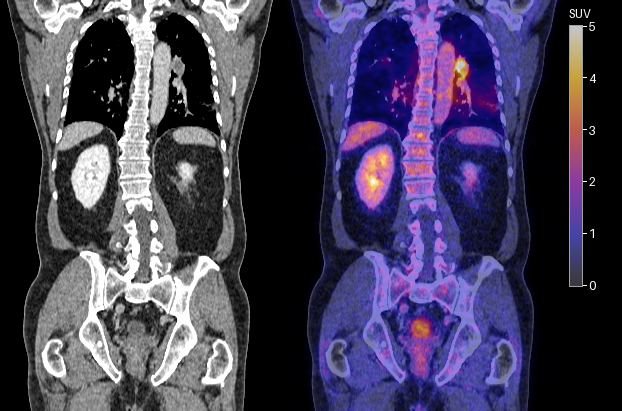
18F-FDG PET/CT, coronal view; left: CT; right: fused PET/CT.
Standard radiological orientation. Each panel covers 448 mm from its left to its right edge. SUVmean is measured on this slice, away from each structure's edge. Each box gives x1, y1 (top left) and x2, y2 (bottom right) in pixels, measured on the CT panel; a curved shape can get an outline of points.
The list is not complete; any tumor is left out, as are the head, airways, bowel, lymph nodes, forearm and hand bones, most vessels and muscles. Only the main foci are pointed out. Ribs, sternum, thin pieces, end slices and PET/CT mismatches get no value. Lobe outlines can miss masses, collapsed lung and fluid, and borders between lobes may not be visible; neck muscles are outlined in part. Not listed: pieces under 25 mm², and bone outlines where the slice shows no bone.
The plane lies in the back part of the trunk.
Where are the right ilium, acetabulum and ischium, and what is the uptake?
Outline 80,251 97,253 100,264 104,268 104,277 102,278 102,307 104,309 99,309 95,316 102,328 110,361 116,371 119,372 119,378 116,382 99,365 79,337 80,328 89,316 89,298 92,282 91,270 87,261 81,256; SUVmean 1.2.
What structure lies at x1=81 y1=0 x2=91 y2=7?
Right clavicle.
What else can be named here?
Left gluteus maximus: x1=213 y1=402 x2=217 y2=410
Right gluteus minimus: x1=83 y1=304 x2=86 y2=311 and x1=73 y1=321 x2=79 y2=329
Right upper lobe: x1=72 y1=19 x2=132 y2=78; SUVmean 0.9, well below the liver
Left gluteus medius: x1=196 y1=268 x2=233 y2=337; SUVmean 0.7
Left clavicle: x1=191 y1=0 x2=199 y2=3
Right scapula: x1=45 y1=2 x2=82 y2=33 and x1=46 y1=86 x2=48 y2=93; SUVmean 1.0
Right femur: x1=42 y1=340 x2=64 y2=376; SUVmean 0.4
Aorta: x1=150 y1=43 x2=170 y2=125; SUVmean 2.1, below the liver
Left femur: x1=202 y1=340 x2=231 y2=386; SUVmean 0.5
Right ribs: x1=105 y1=2 x2=116 y2=10 and x1=119 y1=15 x2=126 y2=20 and x1=80 y1=23 x2=90 y2=33 and x1=127 y1=26 x2=130 y2=35 and x1=70 y1=41 x2=77 y2=50 and x1=67 y1=53 x2=71 y2=61 and x1=66 y1=64 x2=71 y2=72 and x1=64 y1=77 x2=69 y2=85 and x1=63 y1=88 x2=67 y2=98 and x1=61 y1=105 x2=65 y2=117 and x1=56 y1=129 x2=60 y2=142 and x1=52 y1=160 x2=55 y2=170 and x1=53 y1=191 x2=55 y2=198
Right kidney: x1=70 y1=145 x2=109 y2=207; SUVmean 2.7, similar to the liver
Left lower lobe: outline 172,49 184,54 188,62 189,76 192,73 194,77 189,85 200,83 208,88 212,100 208,100 207,97 199,100 199,96 195,93 193,104 196,107 197,101 201,108 204,109 203,113 214,113 213,119 217,122 218,134 203,125 186,125 185,123 184,125 182,123 181,125 179,123 178,125 172,125 171,123 170,127 157,136 158,126 165,114 168,113 166,112 168,109 169,113 170,111 171,113 179,114 179,120 185,118 187,114 190,116 196,115 188,108 187,86 182,78 186,67 183,56 180,53 177,55 175,52 172,55 and x1=169 y1=88 x2=175 y2=97 and x1=177 y1=103 x2=183 y2=110 and x1=174 y1=96 x2=177 y2=106; SUVmean 1.2, below the liver
Left ribs: x1=163 y1=0 x2=170 y2=5 and x1=153 y1=11 x2=160 y2=14 and x1=186 y1=15 x2=198 y2=25 and x1=152 y1=23 x2=154 y2=29 and x1=202 y1=34 x2=209 y2=42 and x1=208 y1=47 x2=214 y2=55 and x1=211 y1=60 x2=214 y2=68 and x1=213 y1=77 x2=217 y2=85 and x1=213 y1=92 x2=218 y2=102 and x1=216 y1=114 x2=220 y2=125 and x1=221 y1=139 x2=225 y2=149 and x1=224 y1=167 x2=226 y2=175 and x1=223 y1=199 x2=226 y2=205
Left psoas: x1=154 y1=191 x2=176 y2=252; SUVmean 0.8
Sacrum: x1=103 y1=268 x2=174 y2=311; SUVmean 1.4
Spleen: x1=172 y1=128 x2=214 y2=145; SUVmean 1.9, below the liver
Left ilium, acetabulum and ischium: outline 199,255 209,257 217,265 217,269 210,267 205,275 199,277 188,298 188,320 195,332 196,341 177,362 170,376 157,386 153,386 150,380 152,373 159,369 164,359 166,345 178,320 175,314 169,312 176,294 174,278 178,278 185,285 189,283 193,277; SUVmean 1.1
Left humerus: x1=225 y1=0 x2=248 y2=14; SUVmean 0.4
Right gluteus medius: x1=40 y1=257 x2=86 y2=341; SUVmean 0.7
Left scapula: x1=202 y1=0 x2=237 y2=31 and x1=232 y1=77 x2=234 y2=93; SUVmean 0.9
Right lower lobe: x1=64 y1=56 x2=133 y2=138; SUVmean 1.0, below the liver
Right gluteus maximus: x1=52 y1=396 x2=60 y2=410
Right psoas: x1=111 y1=191 x2=122 y2=232; SUVmean 0.7
Left kidney: x1=179 y1=163 x2=194 y2=181
Left upper lobe: x1=157 y1=13 x2=211 y2=87; SUVmean 0.9, well below the liver
Liver: x1=59 y1=122 x2=102 y2=149; SUVmean 2.5
Left gluteus minimus: x1=192 y1=310 x2=207 y2=337
Right humerus: x1=34 y1=0 x2=58 y2=18; SUVmean 0.3
Left iliacus: x1=179 y1=270 x2=184 y2=275
Vertebrae (parts of 17 levels): x1=115 y1=0 x2=130 y2=8 and x1=144 y1=0 x2=161 y2=8 and x1=129 y1=9 x2=151 y2=27 and x1=133 y1=28 x2=152 y2=40 and x1=136 y1=41 x2=152 y2=53 and x1=136 y1=54 x2=151 y2=68 and x1=134 y1=68 x2=149 y2=82 and x1=133 y1=83 x2=148 y2=97 and x1=130 y1=98 x2=148 y2=112 and x1=126 y1=111 x2=148 y2=127 and x1=122 y1=128 x2=147 y2=142 and x1=119 y1=143 x2=148 y2=159 and x1=119 y1=161 x2=149 y2=177 and x1=120 y1=180 x2=149 y2=198 and x1=139 y1=199 x2=151 y2=209 and x1=126 y1=201 x2=137 y2=211 and x1=123 y1=220 x2=135 y2=234 and x1=150 y1=220 x2=157 y2=232 and x1=124 y1=236 x2=138 y2=258 and x1=150 y1=238 x2=162 y2=252 and x1=116 y1=242 x2=121 y2=247 and x1=119 y1=253 x2=137 y2=271 and x1=150 y1=255 x2=170 y2=273; SUVmean 2.1
Increased uptake in or close to the right kidney lies at x1=84 y1=176 x2=93 y2=185; peak SUV 4.9 in this picture.
Focal uptake in the chest, left of the midline, next to the aorta and the left lower lobe, at x1=171 y1=60 x2=182 y2=80: peak above SUV 5, the top of the scale.